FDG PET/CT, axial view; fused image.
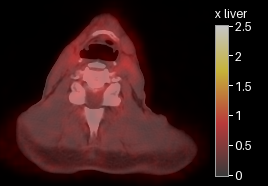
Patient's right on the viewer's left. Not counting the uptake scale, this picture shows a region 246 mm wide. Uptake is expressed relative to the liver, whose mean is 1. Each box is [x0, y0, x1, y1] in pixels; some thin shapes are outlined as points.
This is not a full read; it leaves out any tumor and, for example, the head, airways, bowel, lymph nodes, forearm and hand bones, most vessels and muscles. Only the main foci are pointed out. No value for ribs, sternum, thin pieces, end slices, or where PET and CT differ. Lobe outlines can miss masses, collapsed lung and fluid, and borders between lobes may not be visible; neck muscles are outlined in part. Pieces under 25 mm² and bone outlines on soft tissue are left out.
Middle of the neck.
On this slice:
Left deep back muscles (part): [99, 121, 119, 147]; mean uptake 0.4 times the liver's
Right deep back muscles (part): [62, 113, 84, 143]; mean uptake 0.4 times the liver's
Cervical vertebrae (parts of four levels): [89, 62, 103, 68] and [72, 68, 110, 87] and [112, 77, 119, 81] and [69, 83, 84, 103] and [103, 84, 119, 105] and [84, 108, 102, 135]; mean uptake 0.6 times the liver's